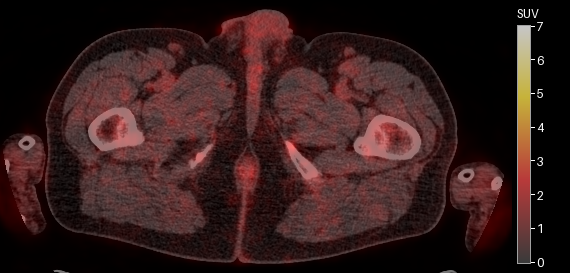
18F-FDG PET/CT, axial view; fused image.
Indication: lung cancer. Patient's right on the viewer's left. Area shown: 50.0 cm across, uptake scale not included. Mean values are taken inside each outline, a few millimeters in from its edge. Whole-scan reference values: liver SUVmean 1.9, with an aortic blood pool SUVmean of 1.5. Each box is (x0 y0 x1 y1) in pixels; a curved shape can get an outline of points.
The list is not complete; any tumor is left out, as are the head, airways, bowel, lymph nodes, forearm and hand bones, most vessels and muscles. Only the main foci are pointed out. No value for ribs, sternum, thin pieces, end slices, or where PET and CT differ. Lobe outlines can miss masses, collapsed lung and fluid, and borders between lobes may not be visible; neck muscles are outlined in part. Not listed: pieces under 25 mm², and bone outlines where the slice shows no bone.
Pelvis.
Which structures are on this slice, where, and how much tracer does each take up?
[{"structure": "left gluteus maximus", "location": "(283 171 410 239)", "uptake": "mean SUV 0.7"}, {"structure": "right gluteus maximus", "location": "(86 165 200 230)", "uptake": "mean SUV 0.6"}, {"structure": "left ischiopubic ramus and ischium", "location": "outline 286,140 304,159 313,163 317,170 317,178 314,181 308,181 298,172 289,156 284,142", "uptake": "mean SUV 1.2"}, {"structure": "right ischiopubic ramus and ischium", "location": "(191 145 211 167)"}, {"structure": "left femur", "location": "(354 115 421 160)", "uptake": "mean SUV 1.4"}, {"structure": "right femur", "location": "(88 107 144 150)", "uptake": "mean SUV 1.2"}]